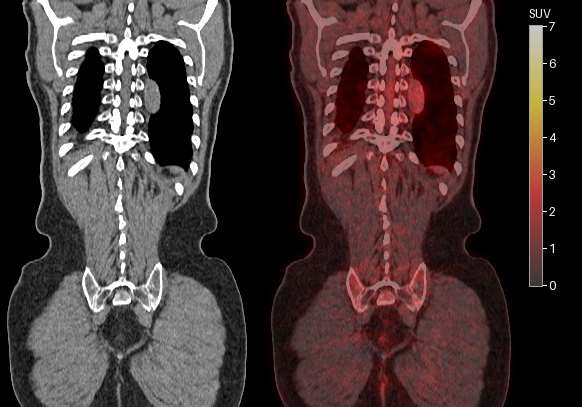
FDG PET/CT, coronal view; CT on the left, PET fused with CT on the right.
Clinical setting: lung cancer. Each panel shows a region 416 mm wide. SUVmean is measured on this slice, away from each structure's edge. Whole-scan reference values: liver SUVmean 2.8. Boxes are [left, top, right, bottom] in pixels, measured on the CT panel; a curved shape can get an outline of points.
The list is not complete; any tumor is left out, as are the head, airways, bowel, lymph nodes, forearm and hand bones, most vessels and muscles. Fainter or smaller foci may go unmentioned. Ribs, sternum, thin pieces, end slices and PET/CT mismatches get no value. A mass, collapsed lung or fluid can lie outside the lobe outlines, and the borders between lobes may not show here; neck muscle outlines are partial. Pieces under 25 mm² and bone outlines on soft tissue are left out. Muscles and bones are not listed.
The plane lies in the back part of the trunk.
Outlined structures:
- Left lower lobe: [146, 43, 191, 166]; SUVmean 0.8, well below the liver
- Right lower lobe: [72, 56, 102, 130]; SUVmean 0.9, well below the liver
- Left upper lobe: [159, 41, 171, 46]
- Right upper lobe: [86, 51, 97, 57]
- Spleen: [171, 167, 181, 172]
- Aorta: [143, 81, 160, 112]; SUVmean 2.2, below the liver